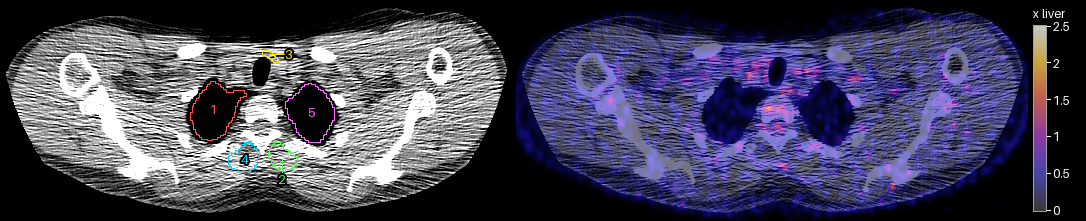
FDG PET/CT, axial slice; left: CT; right: fused PET/CT.
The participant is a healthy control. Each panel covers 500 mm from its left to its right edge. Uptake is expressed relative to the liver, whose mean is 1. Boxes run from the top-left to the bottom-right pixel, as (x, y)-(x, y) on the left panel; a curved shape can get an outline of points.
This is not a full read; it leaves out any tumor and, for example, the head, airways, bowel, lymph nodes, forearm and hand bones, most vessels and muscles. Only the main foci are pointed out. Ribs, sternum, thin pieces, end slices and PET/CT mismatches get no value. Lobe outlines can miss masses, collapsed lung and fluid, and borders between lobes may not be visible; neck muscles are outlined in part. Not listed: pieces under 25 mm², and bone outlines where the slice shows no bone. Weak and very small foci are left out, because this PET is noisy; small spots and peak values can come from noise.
Level of the thoracic inlet.
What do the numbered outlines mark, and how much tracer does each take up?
1: right upper lobe, mean uptake 0.3 times the liver's
2: left deep back muscles, mean uptake 0.3 times the liver's
3: left thyroid lobe
4: right deep back muscles, mean uptake 0.4 times the liver's
5: left upper lobe, mean uptake 0.2 times the liver's
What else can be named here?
Right thyroid lobe: (245, 51)-(261, 61)
Left clavicle: (310, 47)-(335, 62)
Right clavicle: (177, 44)-(205, 58); mean uptake 0.3 times the liver's
Left humerus: (426, 47)-(452, 85); mean uptake 0.2 times the liver's
Right humerus: (59, 52)-(100, 101); mean uptake 0.2 times the liver's
Left scapula: outline (418, 91) (430, 93) (436, 108) (430, 115) (416, 120) (410, 140) (392, 159) (401, 173) (385, 183) (361, 178) (349, 190) (347, 186) (354, 169) (377, 160) (396, 141) (405, 109); mean uptake 0.5 times the liver's
Right scapula: outline (98, 85) (102, 85) (121, 107) (126, 139) (147, 156) (171, 161) (175, 166) (176, 181) (169, 171) (164, 170) (152, 171) (141, 179) (119, 170) (128, 161) (126, 151) (103, 133) (97, 115) (82, 113) (79, 108) (79, 102); mean uptake 0.4 times the liver's
Vertebrae (parts of two levels): (246, 96)-(277, 121) and outline (243, 132) (253, 133) (254, 136) (261, 139) (267, 138) (269, 133) (272, 132) (279, 132) (280, 134) (270, 141) (267, 148) (263, 150) (263, 154) (261, 154) (257, 145) (250, 138) (241, 134) and (286, 142)-(294, 151) and (229, 144)-(240, 152); mean uptake 0.9 times the liver's
Right ribs: (181, 88)-(197, 101) and (177, 133)-(188, 146) and (202, 140)-(229, 158)
Left ribs: (331, 93)-(345, 106) and (329, 133)-(348, 146) and (292, 139)-(325, 157)